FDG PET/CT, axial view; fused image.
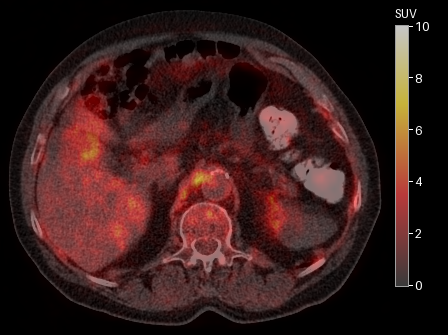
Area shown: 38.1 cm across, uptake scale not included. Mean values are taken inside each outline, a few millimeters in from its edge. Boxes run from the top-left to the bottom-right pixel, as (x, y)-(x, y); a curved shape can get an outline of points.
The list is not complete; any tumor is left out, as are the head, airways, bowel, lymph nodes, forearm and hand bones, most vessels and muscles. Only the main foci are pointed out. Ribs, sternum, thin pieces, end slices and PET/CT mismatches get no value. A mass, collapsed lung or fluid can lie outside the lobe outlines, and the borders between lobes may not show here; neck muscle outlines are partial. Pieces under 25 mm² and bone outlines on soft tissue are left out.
The slice passes through the abdomen.
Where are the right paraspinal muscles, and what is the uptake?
At (123, 267)-(201, 307); mean SUV 0.9.
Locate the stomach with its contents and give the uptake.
At (226, 64)-(268, 150) and (157, 79)-(216, 140); mean SUV 0.4, well below the liver.
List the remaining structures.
Left ribs: (322, 96)-(332, 109) and (333, 122)-(347, 140) and (354, 182)-(359, 209) and (299, 258)-(324, 275)
Portal or splenic vein: (133, 162)-(158, 178)
IVC: (157, 173)-(175, 184)
Aorta: (202, 170)-(232, 200); mean SUV 1.9 away from the focus, similar to the liver
Right psoas muscle: (171, 236)-(175, 243)
Liver: (37, 145)-(179, 270) and (60, 108)-(116, 141) and (133, 124)-(170, 141) and (119, 116)-(133, 132); mean SUV 2.1 away from the foci
Left paraspinal muscles: (216, 262)-(289, 306); mean SUV 0.9
Pancreas: (273, 171)-(295, 193)
Spleen: (276, 204)-(335, 249)
Vertebra: (163, 202)-(252, 273); mean SUV 2.6
Right ribs: (31, 137)-(41, 163) and (31, 210)-(41, 235) and (86, 274)-(115, 286)
Gallbladder: (49, 127)-(115, 167); mean SUV 2.0 outside the focus, similar to the liver
A focus of increased uptake lies at the edge of the aorta, at (191, 171)-(212, 187); SUV up to 6.8 here. A focus of increased uptake lies in the gallbladder, at (80, 131)-(99, 161); SUV up to 5.8 here. There is a focus of increased uptake in the liver (SUV up to 4.8 here), at (128, 198)-(136, 209). There is a focus of increased uptake over the spleen (SUV up to 4.7 here), at (271, 220)-(279, 228). There is a focus of increased uptake in the liver (SUV up to 4.6 here), at (115, 225)-(121, 236).
There is increased uptake at (269, 196)-(277, 210) and (180, 188)-(188, 199) (brightest of these: SUV up to 5.5 here).